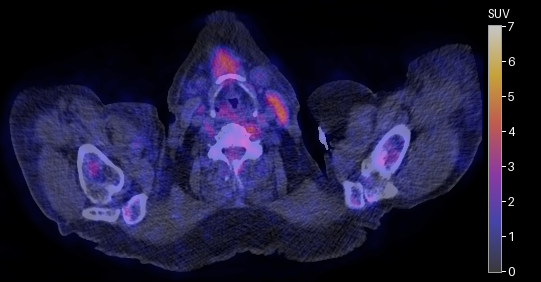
18F-FDG PET/CT, axial view; PET fused with CT.
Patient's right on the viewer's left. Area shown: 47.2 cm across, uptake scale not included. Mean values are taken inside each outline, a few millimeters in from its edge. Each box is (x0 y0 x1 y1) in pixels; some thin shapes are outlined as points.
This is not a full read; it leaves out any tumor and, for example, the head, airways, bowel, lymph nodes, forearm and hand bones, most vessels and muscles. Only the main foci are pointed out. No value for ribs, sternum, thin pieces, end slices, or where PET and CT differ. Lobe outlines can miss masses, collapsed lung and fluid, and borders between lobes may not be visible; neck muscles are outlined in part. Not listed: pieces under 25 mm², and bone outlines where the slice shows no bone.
Middle of the neck.
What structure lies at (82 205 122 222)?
Right scapula, SUVmean 0.9.
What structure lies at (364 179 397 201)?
Left scapula, SUVmean 1.1.
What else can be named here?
Left clavicle: (342 181 364 207); SUVmean 1.5
Cervical vertebrae (parts of three levels): (222 124 241 131) and (208 127 259 163) and (232 161 238 166); SUVmean 2.2
Right clavicle: (122 193 147 223); SUVmean 1.5
Right humerus: (77 144 124 206); SUVmean 1.2
Left humerus: (361 124 409 181); SUVmean 1.7
Left deep back muscles (part): (246 167 268 196); SUVmean 0.9
Right deep back muscles (part): (209 178 221 193)